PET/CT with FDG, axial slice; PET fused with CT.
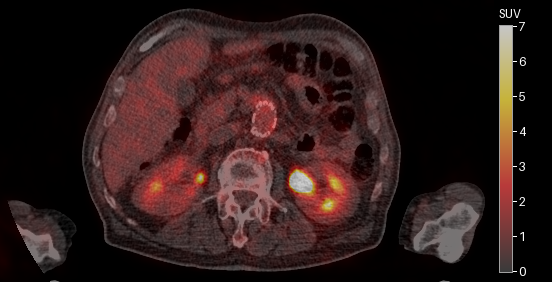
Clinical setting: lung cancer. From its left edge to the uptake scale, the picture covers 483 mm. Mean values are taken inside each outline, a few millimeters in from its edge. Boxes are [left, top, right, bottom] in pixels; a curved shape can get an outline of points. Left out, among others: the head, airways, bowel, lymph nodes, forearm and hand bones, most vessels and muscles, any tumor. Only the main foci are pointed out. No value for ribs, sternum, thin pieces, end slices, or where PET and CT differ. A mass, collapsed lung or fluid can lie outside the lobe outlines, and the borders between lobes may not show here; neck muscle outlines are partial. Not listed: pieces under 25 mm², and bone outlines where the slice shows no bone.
The slice passes through the abdomen.
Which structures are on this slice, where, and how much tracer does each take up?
The gallbladder is at [176, 79, 194, 105], SUVmean 0.5, below the liver. Left kidney, [296, 160, 359, 222], SUVmean 2.2, well above the liver. Right kidney, [132, 156, 200, 215], SUVmean 1.9, above the liver. Liver, [102, 32, 211, 191] and [223, 42, 263, 53], SUVmean 1.1. Pancreas, [201, 100, 234, 124], SUVmean 1.1, similar to the liver. Aorta, [252, 103, 275, 135], SUVmean 1.5, above the liver. The inferior vena cava is at [209, 123, 238, 144], SUVmean 0.7, below the liver. Left deep back muscles, [250, 214, 309, 253], SUVmean 0.5. Right deep back muscles [164, 211, 229, 252]: SUVmean 0.4. The left psoas is at [276, 166, 283, 195]. The right psoas is at [210, 171, 215, 188]. Left humerus [414, 202, 477, 249]: SUVmean 0.1. The right humerus is at [21, 230, 58, 261], SUVmean 0.3. Vertebrae (parts of two levels), [203, 148, 286, 222] and [227, 202, 257, 247], SUVmean 1.1. The right ribs are at [104, 106, 115, 124] and [93, 146, 98, 164] and [105, 189, 114, 206]. Left rib: [372, 184, 380, 197].
Increased uptake in or close to the left kidney lies at [289, 169, 314, 193], [322, 199, 333, 210] and [331, 178, 339, 187]; brightest of these: peak above SUV 7, the top of the scale. On PET there is increased uptake at [197, 173, 203, 182], in or next to the right kidney (peak above SUV 7, the top of the scale).